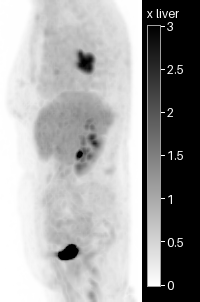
FDG PET of the trunk, maximum intensity projection, lateral view, front of the body on the left, shoulders to thighs, in inverted gray scale.
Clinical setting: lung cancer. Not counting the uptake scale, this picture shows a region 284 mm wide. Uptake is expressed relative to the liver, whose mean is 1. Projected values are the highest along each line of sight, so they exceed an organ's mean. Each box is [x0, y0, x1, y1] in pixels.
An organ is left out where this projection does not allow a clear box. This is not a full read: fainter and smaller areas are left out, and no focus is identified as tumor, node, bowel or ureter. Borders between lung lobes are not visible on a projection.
Visible uptake, head to foot:
- Liver: [32, 89, 114, 167]; around 1.1 on the scale as projected
- Bladder: [50, 244, 79, 260]; peak above the display maximum of 3 x liver
- Kidney region: [73, 126, 105, 177]; peak above the display maximum of 3 x liver
There is a focus of increased uptake at the level of the chest (peak above the display maximum of 3 x liver), at [75, 49, 95, 75].